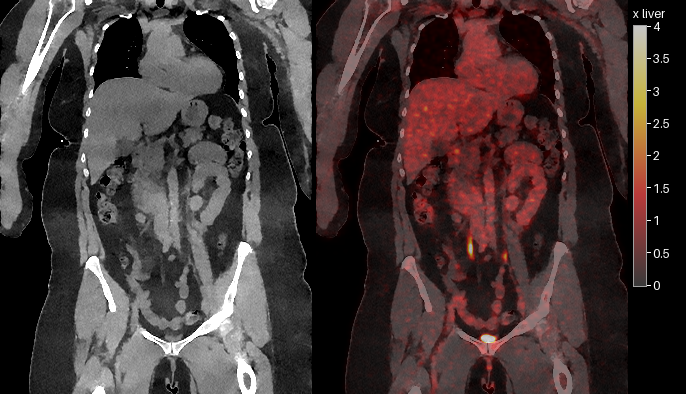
18F-FDG PET/CT, coronal view; left: CT; right: fused PET/CT.
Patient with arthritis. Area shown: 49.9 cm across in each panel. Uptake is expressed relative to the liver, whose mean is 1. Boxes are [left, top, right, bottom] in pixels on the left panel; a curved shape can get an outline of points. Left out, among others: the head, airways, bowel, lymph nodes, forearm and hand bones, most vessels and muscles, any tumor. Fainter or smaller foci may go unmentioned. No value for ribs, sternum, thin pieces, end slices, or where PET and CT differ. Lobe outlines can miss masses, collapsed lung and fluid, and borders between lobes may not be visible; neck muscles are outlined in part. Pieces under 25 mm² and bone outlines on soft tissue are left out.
The plane lies in the middle of the trunk.
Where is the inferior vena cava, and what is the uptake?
At [154, 190, 167, 229]; mean uptake 0.9 times the liver's.
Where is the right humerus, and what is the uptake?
Outline 49,0 74,0 74,8 57,25 36,73 21,93 30,59 37,48 44,25 48,19; mean uptake 0.3 times the liver's.
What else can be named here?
Left humerus: [257, 0, 276, 8]
Left ribs: [196, 10, 206, 14] and [218, 16, 223, 20] and [229, 33, 235, 40] and [235, 51, 240, 59] and [238, 73, 242, 80] and [239, 90, 243, 98] and [241, 109, 246, 115] and [246, 131, 248, 138] and [247, 151, 250, 157] and [246, 173, 248, 179]
Left upper lobe: [183, 13, 238, 98]; mean uptake 0.2 times the liver's
Right pubic bone: outline 142,330 148,331 157,338 167,341 170,345 169,353 166,353 158,343 145,337; mean uptake 0.8 times the liver's
Stomach: [182, 99, 207, 124]; mean uptake 0.6 times the liver's
Right ribs: [120, 14, 131, 18] and [103, 25, 107, 29] and [94, 45, 99, 52] and [90, 68, 93, 74] and [89, 90, 92, 97] and [86, 109, 89, 115] and [84, 129, 87, 138] and [82, 154, 84, 162] and [83, 169, 88, 175]
Right middle lobe: [93, 58, 137, 87]; mean uptake 0.2 times the liver's
Gallbladder: [115, 140, 132, 154]; mean uptake 0.4 times the liver's
Liver: [89, 76, 188, 183]; mean uptake on this slice 1.0 times the whole liver's mean
Right upper lobe: [97, 16, 141, 60]; mean uptake 0.2 times the liver's
Left gluteus minimus: [235, 278, 243, 312] and [244, 315, 250, 328]; mean uptake 0.3 times the liver's
Left common iliac artery: [172, 230, 179, 248]
Left ilium, acetabulum and pubic bone: outline 240,241 245,241 251,248 251,252 242,261 242,267 237,276 232,312 224,315 216,327 205,333 197,334 182,345 178,353 174,353 172,343 191,335 205,320 222,310 225,294 238,267 238,245; mean uptake 0.5 times the liver's
Urinary bladder: [166, 335, 181, 340]
Right femur: [91, 384, 104, 393]
Right common iliac artery: [162, 233, 170, 250]
Portal and splenic vein: [160, 136, 172, 139] and [184, 138, 190, 147]
Myocardium: outline 192,55 205,56 217,65 221,74 221,83 215,92 186,92 176,82 173,75 181,76 184,82 195,90 208,90 216,85 218,80 216,71 203,60 194,60 187,67 183,67 180,63 183,56; mean uptake 0.7 times the liver's
Left external iliac artery: [200, 286, 204, 297]
Right ilium: outline 93,255 97,258 104,282 111,294 114,305 113,310 108,307 107,298 97,275 85,267 86,260; mean uptake 0.5 times the liver's
Left external iliac or femoral vein: [202, 298, 208, 314]
Right gluteus medius: [75, 281, 92, 327]; mean uptake 0.2 times the liver's
Right ventricle: [164, 75, 184, 92]; mean uptake 0.9 times the liver's
Right iliopsoas: [104, 274, 129, 352]; mean uptake 0.2 times the liver's
Left iliopsoas: outline 192,233 198,236 199,242 203,246 213,281 217,280 224,272 232,258 235,256 236,259 234,277 224,293 220,307 213,312 210,310 202,290 200,275 197,272 191,242 and [227, 333, 240, 358]; mean uptake 0.2 times the liver's
Pancreas: [142, 144, 163, 185] and [182, 128, 201, 143]; mean uptake 0.6 times the liver's
Left ventricle: [174, 60, 217, 89]; mean uptake 0.9 times the liver's
Right external iliac artery: [131, 300, 137, 310]
Left femur: [238, 354, 256, 393] and [220, 318, 230, 330]; mean uptake 0.3 times the liver's
Right gluteus minimus: [92, 276, 104, 312]; mean uptake 0.2 times the liver's
Right external iliac or femoral vein: [131, 310, 138, 329]
Left scapula: [249, 0, 257, 10]
Left gluteus medius: [242, 255, 264, 325]; mean uptake 0.2 times the liver's
Pulmonary artery: [167, 36, 182, 55]; mean uptake 1.0 times the liver's
Right atrium: [139, 54, 167, 85]; mean uptake 1.0 times the liver's
Right scapula: [84, 0, 90, 4]
Left thyroid lobe: [165, 0, 172, 7]
Aorta: [147, 23, 174, 68] and [168, 166, 178, 229]; mean uptake 1.0 times the liver's
Right thyroid lobe: [145, 0, 155, 5]
There is increased uptake outside the named organs at [152, 238, 156, 255] (peak above 4 times the liver's mean, the top of the scale).